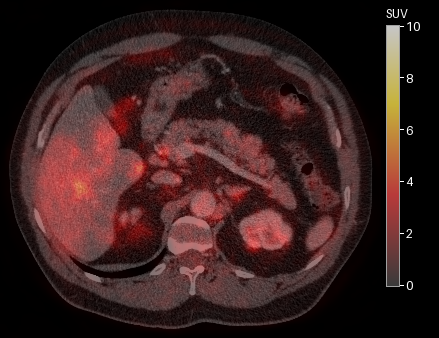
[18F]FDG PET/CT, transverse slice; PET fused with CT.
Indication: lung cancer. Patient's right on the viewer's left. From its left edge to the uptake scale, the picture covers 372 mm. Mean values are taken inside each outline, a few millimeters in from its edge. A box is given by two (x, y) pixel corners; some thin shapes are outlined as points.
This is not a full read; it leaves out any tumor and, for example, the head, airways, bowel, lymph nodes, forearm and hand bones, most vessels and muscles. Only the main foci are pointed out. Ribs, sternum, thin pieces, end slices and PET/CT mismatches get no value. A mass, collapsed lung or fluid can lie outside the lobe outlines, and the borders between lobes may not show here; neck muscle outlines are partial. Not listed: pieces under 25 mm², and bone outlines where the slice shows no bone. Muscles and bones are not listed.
Level of the lung bases and upper abdomen.
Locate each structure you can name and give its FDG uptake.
Left adrenal gland at (225, 185)-(249, 196). The gallbladder is at (96, 88)-(113, 115). Left kidney, (239, 208)-(292, 249), SUVmean 2.6. Right kidney at (119, 208)-(139, 224). Liver (37, 85)-(143, 260): SUVmean 2.0 outside the focus. Right lower lobe: outline (162, 253) (159, 260) (150, 269) (133, 275) (97, 275) (80, 267) (82, 265) (91, 270) (108, 274) (121, 273) (143, 267). The pancreas is at outline (180, 119) (221, 119) (230, 122) (240, 134) (255, 137) (259, 152) (273, 160) (270, 173) (289, 185) (295, 206) (287, 207) (271, 195) (267, 173) (242, 166) (238, 158) (230, 158) (201, 133) (175, 148) (173, 152) (181, 163) (171, 159) (159, 144) (168, 125), SUVmean 1.4. The spleen is at (307, 216)-(332, 249). Stomach (147, 63)-(207, 121): SUVmean 1.0. The aorta is at (190, 191)-(215, 216), SUVmean 2.3. The inferior vena cava is at (151, 170)-(179, 184), SUVmean 1.6. The portal and splenic vein is at outline (185, 142) (207, 145) (235, 162) (237, 167) (266, 180) (270, 186) (262, 186) (234, 173) (206, 153) (196, 152) (180, 158) (174, 151).
A focus of increased uptake lies in the liver, at (74, 180)-(86, 196); peak SUV 4.8 in this picture.